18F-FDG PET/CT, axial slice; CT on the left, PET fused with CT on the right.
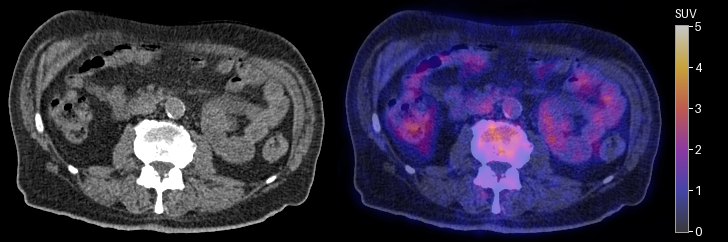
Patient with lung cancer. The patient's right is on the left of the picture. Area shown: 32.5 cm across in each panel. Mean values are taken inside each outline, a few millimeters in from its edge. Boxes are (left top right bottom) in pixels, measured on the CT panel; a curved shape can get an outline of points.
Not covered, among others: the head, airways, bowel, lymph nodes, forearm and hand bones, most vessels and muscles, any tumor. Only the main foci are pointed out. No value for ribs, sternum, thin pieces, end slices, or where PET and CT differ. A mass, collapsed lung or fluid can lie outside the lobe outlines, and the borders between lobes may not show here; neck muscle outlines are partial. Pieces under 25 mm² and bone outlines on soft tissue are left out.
The slice passes through the abdomen.
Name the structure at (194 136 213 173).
Left psoas, SUVmean about 0.6.
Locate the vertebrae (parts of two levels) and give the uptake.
At (137 122 189 188) and outline 149,176 157,177 160,183 171,177 176,183 176,187 164,188 160,193 162,212 155,212 157,189 146,187 144,184; SUVmean about 2.2.
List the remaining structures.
Right psoas: (114 126 131 167); SUVmean about 0.7
Right ribs: (35 114 42 130) and (69 165 76 171)
Right deep back muscles: (87 179 151 212); SUVmean about 0.7
Left deep back muscles: (166 182 236 215); SUVmean about 0.7
Aorta: (164 97 185 118); SUVmean about 1.6
Inferior vena cava: (135 103 154 113)